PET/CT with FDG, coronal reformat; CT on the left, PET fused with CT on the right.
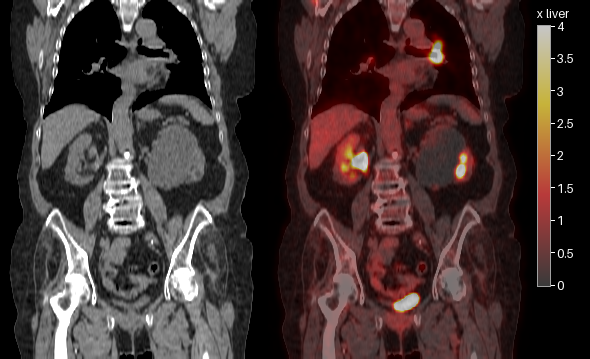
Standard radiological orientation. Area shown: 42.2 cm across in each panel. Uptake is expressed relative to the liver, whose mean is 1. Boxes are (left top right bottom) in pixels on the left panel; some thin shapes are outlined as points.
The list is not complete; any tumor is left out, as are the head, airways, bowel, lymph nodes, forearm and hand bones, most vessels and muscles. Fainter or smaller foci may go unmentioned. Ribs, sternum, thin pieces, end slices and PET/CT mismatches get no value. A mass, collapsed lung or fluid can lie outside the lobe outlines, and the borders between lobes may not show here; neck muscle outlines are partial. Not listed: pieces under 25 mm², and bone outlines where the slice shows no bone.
The plane lies in the middle of the trunk.
[{"structure": "left adrenal gland", "location": "(136 122 140 130)"}, {"structure": "right adrenal gland", "location": "(95 119 103 127)"}, {"structure": "urinary bladder", "location": "(113 297 149 308)", "uptake": "peak above 4 times the liver's mean, the top of the scale"}, {"structure": "left kidney", "location": "(161 128 204 180)", "uptake": "mean uptake 0.7 times the liver's"}, {"structure": "right kidney", "location": "(65 134 91 186)", "uptake": "mean uptake 1.4 times the liver's"}, {"structure": "liver", "location": "(41 106 98 168)", "uptake": "here 1.1 times the whole liver's mean"}, {"structure": "left lower lobe", "location": "outline 171,69 174,69 179,75 202,72 204,90 210,100 210,105 200,99 199,96 195,96 194,93 164,93 158,99 151,99 150,102 141,105 140,108 134,108 136,100 146,91 150,94 151,91 165,90 171,80", "uptake": "mean uptake 0.2 times the liver's"}, {"structure": "right lower lobe", "location": "(44 47 125 118)", "uptake": "mean uptake 0.4 times the liver's"}, {"structure": "left upper lobe", "location": "(143 0 202 74)", "uptake": "mean uptake 0.2 times the liver's"}, {"structure": "right upper lobe", "location": "(59 0 120 58)", "uptake": "mean uptake 0.2 times the liver's"}, {"structure": "pancreas", "location": "(174 119 188 127)"}, {"structure": "spleen", "location": "outline 167,94 185,94 189,100 195,100 213,119 212,124 202,124 201,121 196,121 195,118 192,118 189,109 183,108 177,102 159,102 161,97 166,97", "uptake": "mean uptake 0.5 times the liver's"}, {"structure": "stomach", "location": "(137 109 160 121)", "uptake": "mean uptake 0.8 times the liver's"}, {"structure": "left atrium", "location": "(122 62 147 80)", "uptake": "mean uptake 0.7 times the liver's"}, {"structure": "aorta", "location": "(112 91 134 155) and (135 19 156 36)", "uptake": "mean uptake 0.8 times the liver's"}, {"structure": "left iliac vein", "location": "(148 231 158 246)"}, {"structure": "pulmonary artery", "location": "(148 37 162 49)"}, {"structure": "left gluteus medius", "location": "(204 225 221 277)", "uptake": "mean uptake 0.3 times the liver's"}, {"structure": "right gluteus medius", "location": "(38 231 54 286)", "uptake": "mean uptake 0.4 times the liver's"}, {"structure": "left gluteus minimus", "location": "(194 237 209 280)", "uptake": "mean uptake 0.3 times the liver's"}, {"structure": "right gluteus minimus", "location": "(49 237 66 286)", "uptake": "mean uptake 0.4 times the liver's"}, {"structure": "left iliopsoas", "location": "outline 143,178 154,187 160,197 167,222 172,222 173,219 177,218 177,215 178,219 189,219 188,230 183,239 177,243 175,249 172,250 171,255 167,252 158,225 152,218 151,212 148,211 142,189 and (191 306 199 321)", "uptake": "mean uptake 0.3 times the liver's"}, {"structure": "right iliopsoas", "location": "(67 184 101 252)", "uptake": "mean uptake 0.4 times the liver's"}, {"structure": "left ilium and acetabulum", "location": "outline 197,206 203,206 206,209 211,221 210,224 205,224 198,231 194,240 190,259 194,274 191,277 178,277 175,283 171,283 168,287 169,299 165,299 165,281 173,253 186,236 192,221 192,215", "uptake": "mean uptake 0.4 times the liver's"}, {"structure": "left inferior pubic (ischiopubic) ramus", "location": "(146 312 152 324)"}, {"structure": "right ilium and acetabulum", "location": "outline 53,209 58,209 66,230 72,239 79,243 80,249 86,253 87,267 93,281 96,297 93,305 85,286 81,286 80,283 69,283 68,280 65,280 68,274 68,259 63,240 56,230 53,230 52,227 47,227 46,224 48,215", "uptake": "mean uptake 0.5 times the liver's"}, {"structure": "right inferior pubic (ischiopubic) ramus", "location": "(107 315 114 330)"}, {"structure": "sacrum", "location": "(113 222 142 233)"}, {"structure": "left femur", "location": "(171 275 197 302) and (203 350 208 358)", "uptake": "mean uptake 0.1 times the liver's"}, {"structure": "right femur", "location": "(50 278 89 358)", "uptake": "mean uptake 0.3 times the liver's"}, {"structure": "left humerus", "location": "(209 0 224 5)"}, {"structure": "left scapula", "location": "(205 0 213 8)"}, {"structure": "right scapula", "location": "(48 0 65 15) and (39 53 41 65)", "uptake": "mean uptake 0.5 times the liver's"}, {"structure": "vertebrae (parts of five levels)", "location": "(119 0 137 15) and (121 16 134 27) and (105 165 134 183) and (106 181 140 205) and (107 203 141 224)", "uptake": "mean uptake 0.7 times the liver's"}, {"structure": "right ribs", "location": "(79 0 87 8) and (112 0 117 5) and (67 9 73 24) and (61 25 64 33) and (56 41 60 49) and (53 53 58 61) and (53 66 57 77) and (49 84 52 96) and (40 103 43 115) and (37 128 39 136)"}, {"structure": "left ribs", "location": "(139 0 144 5) and (178 3 185 15) and (191 19 196 30) and (197 37 202 46) and (202 53 206 58) and (204 69 208 74) and (205 81 210 90) and (211 97 214 105) and (216 112 219 121) and (219 131 222 139)"}]
Increased uptake in or close to the urinary bladder lies at (125 293 151 311); peak above 4 times the liver's mean, the top of the scale. Increased uptake in or close to the left kidney lies at (187 153 199 177); peak above 4 times the liver's mean, the top of the scale. On PET there is increased uptake at (73 147 99 171) and (83 175 85 177), in or next to the right kidney (highest among them: peak above 4 times the liver's mean, the top of the scale).
There is a focus of increased uptake in the chest, left of the midline, next to the left upper lobe (peak above 4 times the liver's mean, the top of the scale), at (159 41 176 65).